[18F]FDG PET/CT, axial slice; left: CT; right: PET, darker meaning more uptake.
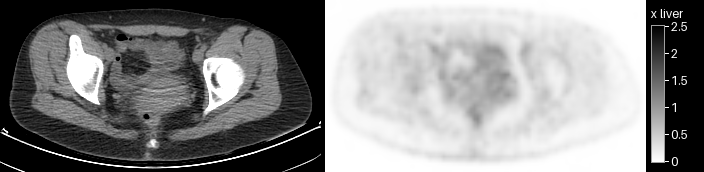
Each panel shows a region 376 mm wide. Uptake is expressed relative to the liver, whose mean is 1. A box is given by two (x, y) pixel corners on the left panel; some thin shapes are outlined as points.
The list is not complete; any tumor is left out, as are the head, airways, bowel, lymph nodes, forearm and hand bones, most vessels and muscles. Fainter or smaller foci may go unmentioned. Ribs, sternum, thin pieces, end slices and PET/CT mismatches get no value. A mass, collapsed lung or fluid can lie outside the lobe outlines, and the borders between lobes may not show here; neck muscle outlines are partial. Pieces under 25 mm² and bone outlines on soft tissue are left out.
Pelvis.
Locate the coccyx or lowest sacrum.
At (150, 140)-(155, 146).
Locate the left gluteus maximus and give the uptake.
Outline (273, 83) (278, 89) (279, 100) (268, 113) (199, 137) (183, 140) (172, 137) (175, 131) (193, 128) (224, 113) (260, 94); mean uptake 0.3 times the liver's.
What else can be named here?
Right external iliac or femoral artery: (102, 44)-(107, 49)
Right ilium and acetabulum: (67, 36)-(102, 103); mean uptake 0.5 times the liver's
Left gluteus minimus: (245, 43)-(257, 89)
Right iliopsoas: (67, 25)-(103, 57); mean uptake 0.4 times the liver's
Right gluteus minimus: (50, 34)-(70, 88); mean uptake 0.3 times the liver's
Right gluteus maximus: outline (38, 85) (54, 98) (79, 107) (116, 129) (129, 133) (130, 137) (112, 136) (41, 111) (34, 104); mean uptake 0.3 times the liver's
Left femur: (216, 63)-(243, 89); mean uptake 0.2 times the liver's
Right external iliac or femoral vein: (105, 49)-(114, 61)
Left external iliac or femoral vein: (193, 49)-(202, 62)
Left iliopsoas: (207, 30)-(239, 56); mean uptake 0.3 times the liver's
Right gluteus medius: (31, 34)-(55, 89); mean uptake 0.3 times the liver's
Left hip bone around the acetabulum: (204, 58)-(236, 113); mean uptake 0.5 times the liver's
Left external iliac or femoral artery: (201, 44)-(206, 51)
Left gluteus medius: (253, 40)-(273, 94); mean uptake 0.3 times the liver's